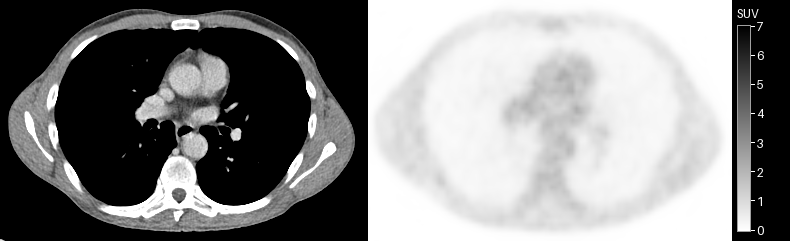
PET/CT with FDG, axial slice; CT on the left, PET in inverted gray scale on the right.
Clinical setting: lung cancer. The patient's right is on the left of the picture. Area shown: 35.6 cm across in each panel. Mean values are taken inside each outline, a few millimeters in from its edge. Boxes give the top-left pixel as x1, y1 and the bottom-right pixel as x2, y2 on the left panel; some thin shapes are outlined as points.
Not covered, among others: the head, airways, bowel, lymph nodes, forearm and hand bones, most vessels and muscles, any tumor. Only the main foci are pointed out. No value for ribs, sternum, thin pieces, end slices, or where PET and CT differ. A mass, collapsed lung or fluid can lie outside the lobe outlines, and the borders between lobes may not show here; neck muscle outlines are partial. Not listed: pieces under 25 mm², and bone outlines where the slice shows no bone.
Chest.
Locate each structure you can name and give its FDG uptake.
[{"structure": "left lower lobe", "location": "x1=196 y1=126 x2=302 y2=204", "uptake": "SUVmean 0.3"}, {"structure": "right lower lobe", "location": "x1=58 y1=120 x2=175 y2=205", "uptake": "SUVmean 0.3"}, {"structure": "right middle lobe", "location": "x1=87 y1=88 x2=142 y2=122", "uptake": "SUVmean 0.3"}, {"structure": "left upper lobe", "location": "x1=192 y1=28 x2=309 y2=140", "uptake": "SUVmean 0.3"}, {"structure": "right upper lobe", "location": "x1=55 y1=29 x2=195 y2=131", "uptake": "SUVmean 0.3"}, {"structure": "aorta", "location": "x1=169 y1=65 x2=200 y2=94 and x1=183 y1=132 x2=208 y2=159", "uptake": "SUVmean 1.7"}, {"structure": "pulmonary artery", "location": "x1=200 y1=57 x2=226 y2=93 and x1=141 y1=106 x2=168 y2=119 and x1=232 y1=129 x2=242 y2=139", "uptake": "SUVmean 1.6"}, {"structure": "left deep back muscles", "location": "x1=181 y1=211 x2=214 y2=227", "uptake": "SUVmean 0.8"}, {"structure": "right deep back muscles", "location": "x1=149 y1=211 x2=172 y2=227", "uptake": "SUVmean 0.8"}, {"structure": "left scapula", "location": "x1=291 y1=142 x2=335 y2=185"}, {"structure": "right scapula", "location": "x1=25 y1=112 x2=51 y2=159"}, {"structure": "sternum", "location": "x1=172 y1=19 x2=198 y2=29"}, {"structure": "vertebrae (parts of two levels)", "location": "outline 166,163 166,173 178,178 185,178 189,165 192,166 195,175 192,197 214,211 212,216 188,205 166,207 151,216 144,216 147,209 166,196 161,179 and x1=173 y1=211 x2=182 y2=219"}, {"structure": "right ribs", "location": "x1=72 y1=37 x2=95 y2=57 and x1=47 y1=86 x2=57 y2=108 and x1=49 y1=125 x2=57 y2=148 and x1=66 y1=163 x2=82 y2=191 and outline 159,183 163,192 161,198 139,216 104,210 110,206 128,208 138,205 156,191"}, {"structure": "left ribs", "location": "x1=278 y1=41 x2=297 y2=60 and x1=306 y1=81 x2=314 y2=97 and x1=309 y1=115 x2=316 y2=137 and x1=286 y1=155 x2=302 y2=182 and outline 196,186 210,200 220,205 248,205 263,198 268,201 252,210 221,213 195,196"}]